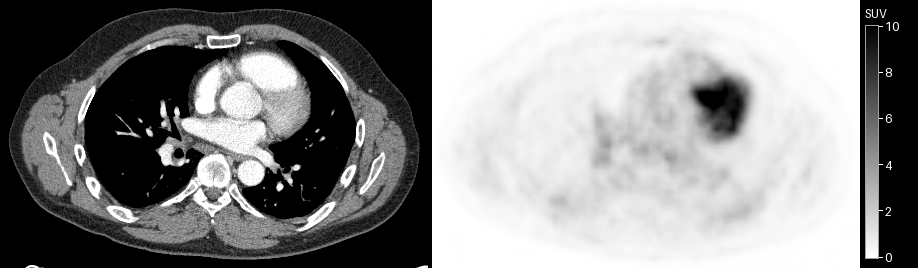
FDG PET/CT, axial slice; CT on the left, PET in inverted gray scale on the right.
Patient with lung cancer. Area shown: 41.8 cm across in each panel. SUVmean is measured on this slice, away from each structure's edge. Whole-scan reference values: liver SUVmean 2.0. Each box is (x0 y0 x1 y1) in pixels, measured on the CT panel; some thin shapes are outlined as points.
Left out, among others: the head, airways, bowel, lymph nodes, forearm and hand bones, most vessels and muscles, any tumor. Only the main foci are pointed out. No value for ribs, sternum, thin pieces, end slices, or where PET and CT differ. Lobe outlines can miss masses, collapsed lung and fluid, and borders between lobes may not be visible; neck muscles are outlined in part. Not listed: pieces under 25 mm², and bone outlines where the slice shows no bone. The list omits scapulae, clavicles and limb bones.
Thoracic level.
Structures:
Left lower lobe: (243 156 340 219); SUVmean 1.2, below the liver
Right lower lobe: (90 142 201 207); SUVmean 1.0, below the liver
Right middle lobe: (86 46 208 149); SUVmean 0.6, well below the liver
Left upper lobe: (272 42 355 170); SUVmean 0.8, below the liver
Right upper lobe: (189 48 223 61)
Myocardium: (263 80 312 133); SUVmean 9.6, well above the liver
Left atrium: (204 116 269 150); SUVmean 2.0, similar to the liver
Right atrium: (193 65 225 112); SUVmean 1.7, similar to the liver
Right ventricle: (224 51 297 90); SUVmean 2.3, above the liver
Aorta: (221 85 258 115) and (238 160 263 185); SUVmean 1.9, similar to the liver
Left deep back muscles: (216 208 265 239); SUVmean 0.9
Right deep back muscles: (158 205 208 233); SUVmean 0.8
Sternum: (207 35 239 48)
Vertebrae (parts of two levels): (198 160 206 179) and (195 188 206 199) and (218 191 229 202) and (199 202 220 216)
Right ribs: (78 85 95 119) and (75 143 83 164) and (86 177 98 196) and (161 180 196 206) and (107 207 135 221)
Left ribs: (320 56 346 89) and (356 119 363 144) and (343 165 355 185) and (231 185 263 218) and (301 202 334 229)
There is a focus of increased uptake in the chest, right of the midline, next to the right lower lobe (peak SUV 4.0 in this picture), at (163 133 180 164). A focus of increased uptake lies in the chest, right of the midline, next to the right middle lobe, at (164 118 170 128); peak SUV 3.1 in this picture.